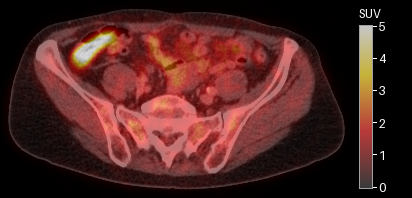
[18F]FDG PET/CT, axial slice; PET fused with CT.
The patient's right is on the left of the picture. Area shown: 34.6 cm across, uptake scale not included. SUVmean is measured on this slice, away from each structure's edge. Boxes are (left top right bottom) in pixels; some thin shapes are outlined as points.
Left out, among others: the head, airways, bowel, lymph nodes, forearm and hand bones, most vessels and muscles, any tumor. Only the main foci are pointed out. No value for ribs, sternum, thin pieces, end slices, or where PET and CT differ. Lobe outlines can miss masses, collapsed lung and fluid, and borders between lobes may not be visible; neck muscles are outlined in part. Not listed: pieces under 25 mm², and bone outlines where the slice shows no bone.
Pelvis.
Left iliac artery at (206 87 216 94). The right iliac artery is at (140 75 147 81). Left iliac vein: (200 93 213 104). The right iliac vein is at (136 79 145 92). Left deep back muscles (172 159 199 177): SUVmean about 1.0. Right deep back muscles, (132 152 161 172), SUVmean about 0.9. Left gluteus maximus outline 280,131 285,131 285,135 275,146 232,166 234,156: SUVmean about 0.7. Right gluteus maximus outline 69,127 79,128 98,142 105,157 95,155 72,137: SUVmean about 0.7. Left gluteus medius outline 302,64 307,65 312,73 312,90 304,110 247,146 236,149 237,139 252,116 260,108 281,98 293,86: SUVmean about 1.0. The right gluteus medius is at outline 39,67 50,71 93,111 104,131 102,140 63,114 40,81 37,75, SUVmean about 1.1. Left gluteus minimus: (282 61 296 90). The left iliopsoas is at outline 279,56 281,61 272,83 253,100 237,106 238,95 226,98 217,92 217,76 231,70 241,71 245,78 244,90 250,90 273,69, SUVmean about 1.2. Right psoas, (103 65 135 95), SUVmean about 1.3. Right iliacus at (75 76 105 97). Left ilium, outline 285,39 292,39 298,47 288,62 284,83 245,119 227,160 218,171 206,171 203,162 211,152 212,144 223,135 223,113 250,104 268,89 279,70, SUVmean about 1.6. The right ilium is at outline 46,39 56,41 59,57 70,77 95,98 111,104 116,129 130,153 125,166 120,166 109,155 108,139 97,111 78,90 37,58 37,48, SUVmean about 1.4. Sacrum, (116 105 222 166), SUVmean about 1.7. Vertebra at (142 95 195 110).
There is also increased uptake at (75 35 111 63) (peak over SUV 5, where the scale ends), outside the named organs.